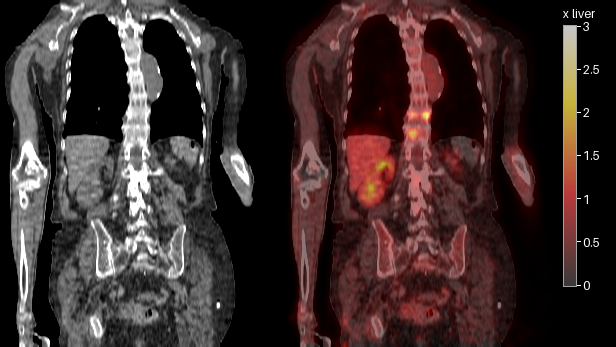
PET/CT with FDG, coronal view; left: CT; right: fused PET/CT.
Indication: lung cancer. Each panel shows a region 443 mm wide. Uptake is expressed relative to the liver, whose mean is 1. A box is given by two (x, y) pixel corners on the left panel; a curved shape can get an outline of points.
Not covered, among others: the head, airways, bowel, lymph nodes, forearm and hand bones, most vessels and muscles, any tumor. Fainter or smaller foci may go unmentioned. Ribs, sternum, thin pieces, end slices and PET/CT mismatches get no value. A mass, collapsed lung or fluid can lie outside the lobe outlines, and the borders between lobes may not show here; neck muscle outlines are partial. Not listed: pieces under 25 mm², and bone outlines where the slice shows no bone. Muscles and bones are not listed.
The plane lies in the back part of the trunk.
On this slice:
- Left kidney: (165, 156)-(176, 168)
- Right kidney: (77, 156)-(113, 205); mean uptake 1.4 times the liver's
- Liver: (65, 134)-(109, 193); here 1.0 times the whole liver's mean
- Left lower lobe: (144, 22)-(201, 143); mean uptake 0.1 times the liver's
- Right lower lobe: (63, 44)-(129, 140); mean uptake 0.2 times the liver's
- Right upper lobe: (71, 16)-(119, 77); mean uptake 0.1 times the liver's
- Spleen: (171, 138)-(180, 152)
- Aorta: (141, 53)-(162, 102); mean uptake 0.7 times the liver's
On PET there is increased uptake at (89, 188)-(91, 190) and (99, 163)-(103, 168), in or next to the right kidney (highest among them: peak uptake 2.2 times the liver's mean).
A focus of increased uptake lies at the edge of the spine, at (143, 113)-(148, 118); peak uptake 2.3 times the liver's mean. Focal uptake at the edge of the spine, at (129, 128)-(132, 133): peak uptake 2.0 times the liver's mean. At the edge of a vertebra, degenerative change or muscle can take up FDG; infection, inflammation or a tumor can look the same.